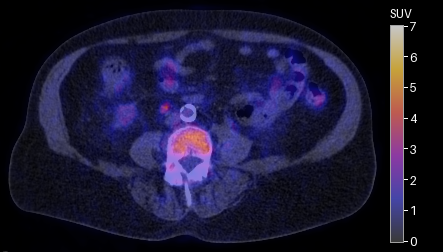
FDG PET/CT, axial view; PET fused with CT.
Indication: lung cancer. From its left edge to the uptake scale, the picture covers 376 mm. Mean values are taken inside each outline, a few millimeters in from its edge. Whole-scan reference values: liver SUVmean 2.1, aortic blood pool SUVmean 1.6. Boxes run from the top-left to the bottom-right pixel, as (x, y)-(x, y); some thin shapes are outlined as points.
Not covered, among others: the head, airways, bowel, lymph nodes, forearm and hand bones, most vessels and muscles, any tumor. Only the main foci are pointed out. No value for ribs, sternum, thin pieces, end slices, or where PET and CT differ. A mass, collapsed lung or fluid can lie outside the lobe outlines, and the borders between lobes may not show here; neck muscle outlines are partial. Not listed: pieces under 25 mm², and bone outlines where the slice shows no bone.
Abdominal level.
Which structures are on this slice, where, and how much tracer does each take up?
Right kidney at (115, 104)-(133, 127). The aorta is at (180, 104)-(195, 119). Inferior vena cava: (165, 112)-(178, 123). Left deep back muscles (196, 172)-(247, 214): SUVmean 0.8. Right deep back muscles, (129, 180)-(182, 217), SUVmean 0.7. Left psoas, (216, 124)-(248, 162), SUVmean 1.1. Right psoas, (131, 132)-(159, 165), SUVmean 0.9. Vertebrae (parts of two levels), (165, 126)-(211, 180) and (171, 174)-(181, 185) and (194, 174)-(201, 179) and (185, 186)-(190, 204), SUVmean 3.4.